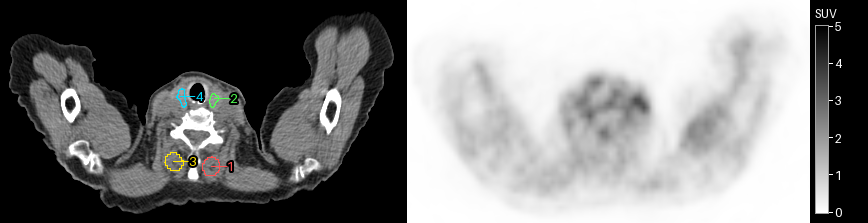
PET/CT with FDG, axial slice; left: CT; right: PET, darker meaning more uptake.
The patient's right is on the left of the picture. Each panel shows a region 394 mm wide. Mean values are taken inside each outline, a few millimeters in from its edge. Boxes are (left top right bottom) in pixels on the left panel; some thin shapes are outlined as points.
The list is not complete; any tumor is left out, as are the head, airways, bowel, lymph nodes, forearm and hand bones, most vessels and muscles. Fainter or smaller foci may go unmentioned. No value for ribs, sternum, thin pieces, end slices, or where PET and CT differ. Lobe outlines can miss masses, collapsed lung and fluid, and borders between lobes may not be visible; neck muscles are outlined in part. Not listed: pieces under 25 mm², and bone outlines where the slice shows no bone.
Middle of the neck.
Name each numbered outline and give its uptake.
1: left deep back muscles (part), SUVmean about 1.4
2: left thyroid lobe
3: right deep back muscles (part)
4: right thyroid lobe
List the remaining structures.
Right clavicle: (85 154 100 169)
Left humerus: (320 88 340 133); SUVmean about 0.7
Right humerus: (61 88 79 122); SUVmean about 0.6
Left scapula: (306 159 319 171)
Right scapula: (68 142 85 163)
Cervical vertebrae (parts of three levels): (190 108 210 116) and outline 211,112 213,130 223,129 218,134 221,142 208,142 197,148 211,135 209,130 203,128 185,127 181,131 195,148 183,139 171,136 174,128 171,123 181,125 185,114 193,122 199,123 209,119 and (188 165 196 178)